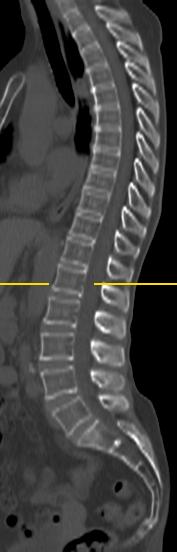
The yellow line on this side view shows where the following axial slice lies.
The slice is at L1.
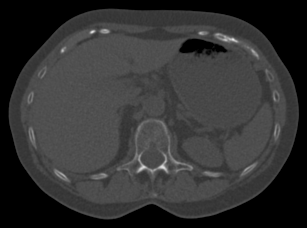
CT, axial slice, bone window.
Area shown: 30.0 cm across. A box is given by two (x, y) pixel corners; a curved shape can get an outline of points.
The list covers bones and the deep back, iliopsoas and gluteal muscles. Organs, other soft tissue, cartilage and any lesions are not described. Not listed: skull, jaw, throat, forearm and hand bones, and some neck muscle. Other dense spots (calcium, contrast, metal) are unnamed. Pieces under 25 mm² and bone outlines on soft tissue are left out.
| Structure | Location |
|---|---|
| L1 | outline (148, 118) (165, 124) (170, 133) (171, 157) (188, 164) (191, 169) (178, 169) (174, 173) (157, 169) (153, 177) (147, 169) (131, 176) (127, 169) (117, 169) (134, 159) (135, 130) |
| left rib 8 | (265, 69)-(273, 80) |
| left rib 9 | (272, 90)-(279, 100) |
| left rib 10 | (274, 123)-(279, 139) |
| left rib 11 | (242, 161)-(256, 174) |
| left rib 12 | (205, 172)-(222, 176) |
| right rib 8 | (38, 66)-(45, 77) |
| right rib 9 | (28, 92)-(33, 102) |
| right rib 10 | (29, 127)-(36, 148) |
| right rib 11 | (54, 169)-(68, 180) |
| right rib 12 | (91, 174)-(107, 179) |
| left paraspinal muscles | (160, 172)-(221, 200) |
| right paraspinal muscles | (80, 175)-(147, 200) |